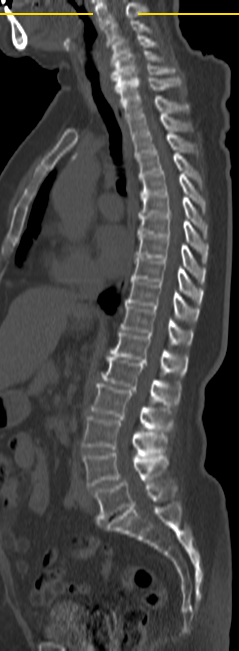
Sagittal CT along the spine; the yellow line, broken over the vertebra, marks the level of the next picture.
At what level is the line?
The line runs through the body of C2.
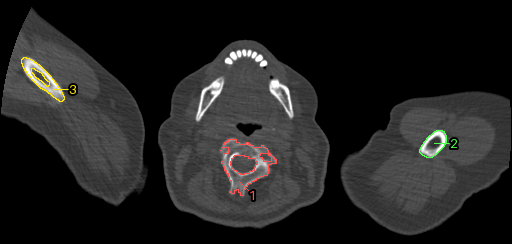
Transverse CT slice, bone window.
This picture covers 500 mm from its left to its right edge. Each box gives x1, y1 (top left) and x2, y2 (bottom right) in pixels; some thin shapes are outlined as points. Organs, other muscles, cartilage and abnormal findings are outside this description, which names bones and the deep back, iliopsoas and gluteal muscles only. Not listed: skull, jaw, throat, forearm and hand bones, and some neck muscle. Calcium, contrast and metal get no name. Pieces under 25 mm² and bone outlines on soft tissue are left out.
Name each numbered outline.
1: C2
2: left humerus
3: right humerus